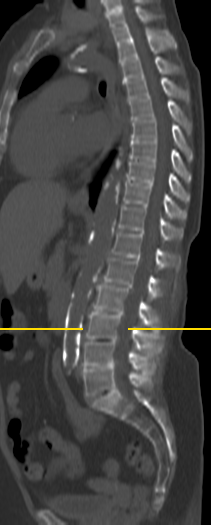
The yellow line on this side view shows where the following axial slice lies.
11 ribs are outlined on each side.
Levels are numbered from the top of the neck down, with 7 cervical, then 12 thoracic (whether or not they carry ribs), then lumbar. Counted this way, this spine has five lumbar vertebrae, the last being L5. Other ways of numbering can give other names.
The line crosses the L3 vertebral body.
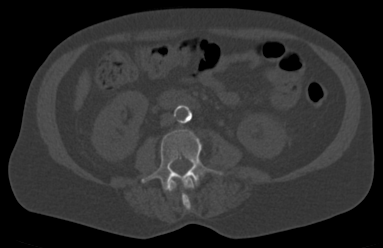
CT, axial slice, bone window.
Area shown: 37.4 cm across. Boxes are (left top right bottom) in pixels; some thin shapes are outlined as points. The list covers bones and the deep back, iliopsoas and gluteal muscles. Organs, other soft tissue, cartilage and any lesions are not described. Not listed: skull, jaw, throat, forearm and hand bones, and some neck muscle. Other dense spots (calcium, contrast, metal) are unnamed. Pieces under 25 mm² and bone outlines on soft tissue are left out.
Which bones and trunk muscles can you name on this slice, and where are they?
The part of L2 is at (184 177 194 187) and (182 194 189 207) and (168 180 175 189). The L3 vertebra is at outline 176,130 192,131 201,143 198,153 201,164 221,173 208,170 198,176 197,184 192,175 185,176 183,181 178,176 171,176 167,184 169,189 162,187 157,176 144,183 142,179 161,166 162,137. Left deep back muscles: (193 176 243 215). Right deep back muscles: (128 185 181 219). Left psoas at (210 134 238 167). Right psoas at (136 137 155 172).